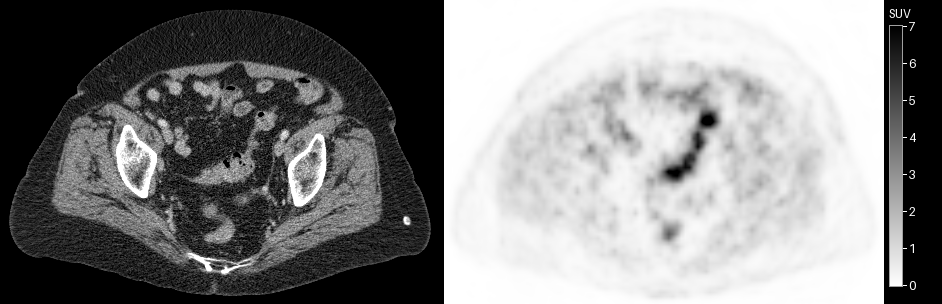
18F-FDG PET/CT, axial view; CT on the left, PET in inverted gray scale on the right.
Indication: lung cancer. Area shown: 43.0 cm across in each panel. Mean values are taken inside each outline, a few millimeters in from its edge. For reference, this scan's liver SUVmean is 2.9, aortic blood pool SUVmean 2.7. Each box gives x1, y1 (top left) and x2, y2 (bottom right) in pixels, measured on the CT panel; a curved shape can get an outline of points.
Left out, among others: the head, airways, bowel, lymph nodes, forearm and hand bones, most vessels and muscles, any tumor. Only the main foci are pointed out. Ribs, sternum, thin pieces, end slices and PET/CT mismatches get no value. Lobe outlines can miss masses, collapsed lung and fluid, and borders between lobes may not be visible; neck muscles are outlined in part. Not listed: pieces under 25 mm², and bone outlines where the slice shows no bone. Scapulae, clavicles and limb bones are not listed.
Pelvis.
| Structure | Location | Uptake |
|---|---|---|
| left iliac artery | x1=279 y1=131 x2=287 y2=139 | - |
| right iliac artery | x1=157 y1=120 x2=167 y2=128 | - |
| left iliac vein | x1=273 y1=140 x2=284 y2=156 | - |
| right iliac vein | x1=162 y1=129 x2=173 y2=143 | - |
| left gluteus maximus | outline 374,200 377,216 372,222 324,240 286,262 272,267 265,263 271,249 313,224 | mean SUV 0.9 |
| right gluteus maximus | outline 64,178 77,191 106,201 150,224 180,252 183,260 173,262 106,223 60,210 56,191 | mean SUV 0.9 |
| left gluteus medius | x1=313 y1=141 x2=375 y2=216 | mean SUV 1.2 |
| right gluteus medius | x1=60 y1=131 x2=96 y2=190 | mean SUV 1.2 |
| left gluteus minimus | x1=318 y1=137 x2=349 y2=197 | mean SUV 1.0 |
| right gluteus minimus | x1=91 y1=129 x2=123 y2=185 | mean SUV 1.3 |
| left iliopsoas muscle | outline 324,115 332,115 337,121 332,130 314,134 300,153 292,159 285,159 284,147 288,138 | mean SUV 1.3 |
| right iliopsoas muscle | outline 114,109 124,109 152,126 160,135 158,148 151,150 145,145 132,126 113,116 111,112 | mean SUV 1.1 |
| left pelvic bone | x1=288 y1=134 x2=326 y2=205 | mean SUV 1.4 |
| right pelvic bone | x1=116 y1=124 x2=156 y2=197 | mean SUV 1.0 |
| sacrum | outline 187,252 199,257 233,263 248,258 252,258 253,262 222,273 220,265 213,265 212,270 207,270 200,260 185,256 | - |
There is also increased uptake at x1=220 y1=131 x2=259 y2=180 and x1=255 y1=111 x2=272 y2=128 (brightest of these: peak above the display maximum of SUV 7).